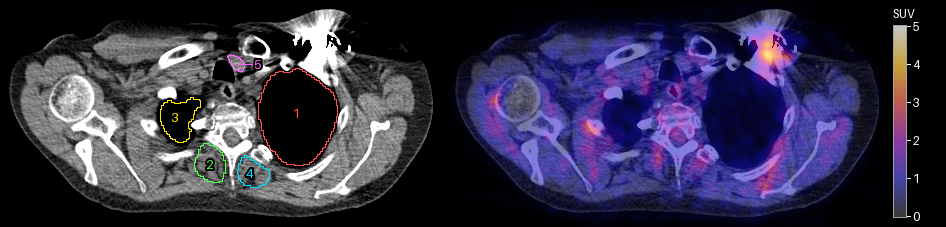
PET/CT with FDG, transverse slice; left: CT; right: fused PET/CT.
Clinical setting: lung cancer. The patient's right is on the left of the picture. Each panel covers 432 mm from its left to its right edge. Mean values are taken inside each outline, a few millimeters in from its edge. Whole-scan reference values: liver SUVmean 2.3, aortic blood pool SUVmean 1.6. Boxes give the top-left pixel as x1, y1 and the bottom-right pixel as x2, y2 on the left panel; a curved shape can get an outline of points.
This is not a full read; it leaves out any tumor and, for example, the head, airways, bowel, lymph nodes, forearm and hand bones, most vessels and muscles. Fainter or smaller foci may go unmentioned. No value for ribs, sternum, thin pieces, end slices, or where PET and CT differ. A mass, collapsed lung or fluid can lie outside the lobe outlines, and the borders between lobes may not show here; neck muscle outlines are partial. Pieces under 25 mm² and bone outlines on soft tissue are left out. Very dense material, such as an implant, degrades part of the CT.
Level of the thoracic inlet.
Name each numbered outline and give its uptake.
1: left upper lobe, SUVmean 0.5, well below the liver
2: right deep back muscles, SUVmean 1.4
3: right upper lobe
4: left deep back muscles, SUVmean 1.3
5: left thyroid lobe
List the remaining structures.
Right thyroid lobe: x1=206 y1=61 x2=214 y2=70 and x1=202 y1=72 x2=209 y2=77
Left clavicle: x1=247 y1=39 x2=270 y2=58; SUVmean 0.7
Right clavicle: x1=157 y1=45 x2=199 y2=69; SUVmean 0.8
Right humerus: x1=48 y1=74 x2=94 y2=123; SUVmean 0.5
Left scapula: outline 372,121 388,121 389,125 386,129 375,132 368,155 346,182 349,190 345,193 327,191 316,195 318,190 335,186 360,161 369,145
Right scapula: outline 92,109 103,116 111,116 117,123 108,139 118,152 98,135 91,139 94,183 86,179 86,168 75,151 76,144 87,135 71,126; SUVmean 0.8
Vertebrae (parts of three levels): x1=214 y1=102 x2=246 y2=121 and outline 241,120 245,120 248,128 245,138 241,138 231,125 227,125 220,135 229,148 244,140 251,143 234,160 232,184 227,155 216,144 204,139 204,135 213,131 217,123 222,125 and x1=250 y1=149 x2=268 y2=164; SUVmean 1.5
Right ribs: x1=158 y1=88 x2=176 y2=99 and x1=190 y1=119 x2=212 y2=128 and x1=141 y1=120 x2=157 y2=134 and x1=161 y1=151 x2=191 y2=161
Left ribs: x1=281 y1=56 x2=304 y2=70 and x1=320 y1=75 x2=337 y2=85 and x1=338 y1=106 x2=346 y2=131 and x1=249 y1=117 x2=254 y2=127 and x1=258 y1=146 x2=272 y2=157 and x1=289 y1=155 x2=331 y2=179
There is a focus of increased uptake in the lower neck or upper chest, left of the midline (peak SUV 4.2 in this picture), at x1=315 y1=41 x2=331 y2=61.